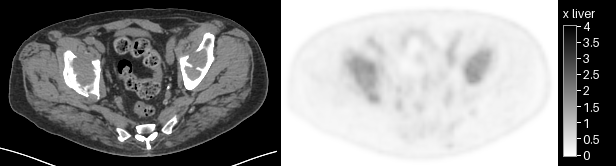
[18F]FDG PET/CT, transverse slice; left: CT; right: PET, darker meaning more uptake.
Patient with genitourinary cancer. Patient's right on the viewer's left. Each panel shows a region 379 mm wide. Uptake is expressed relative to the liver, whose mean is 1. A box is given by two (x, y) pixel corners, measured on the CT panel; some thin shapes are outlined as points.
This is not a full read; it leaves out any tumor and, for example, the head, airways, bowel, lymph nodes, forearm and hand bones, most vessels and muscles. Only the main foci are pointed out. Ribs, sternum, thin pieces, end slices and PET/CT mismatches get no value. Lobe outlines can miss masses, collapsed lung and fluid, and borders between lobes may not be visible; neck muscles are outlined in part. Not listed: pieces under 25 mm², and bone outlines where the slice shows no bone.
Pelvic level.
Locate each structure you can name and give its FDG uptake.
[{"structure": "left iliac artery", "location": "(166, 35)-(176, 47)"}, {"structure": "right external iliac or femoral artery", "location": "(84, 36)-(94, 43)"}, {"structure": "left iliac vein", "location": "(165, 48)-(173, 63)"}, {"structure": "right external iliac or femoral vein", "location": "(94, 40)-(104, 51)"}, {"structure": "left gluteus maximus", "location": "outline (232, 95) (239, 95) (241, 101) (224, 117) (192, 136) (186, 138) (176, 136) (175, 130) (200, 109) (223, 101)", "uptake": "about 0.2 x liver"}, {"structure": "right gluteus maximus", "location": "outline (32, 97) (99, 119) (114, 132) (115, 144) (106, 144) (39, 113) (32, 105)", "uptake": "about 0.2 x liver"}, {"structure": "left gluteus medius", "location": "(198, 39)-(247, 101)", "uptake": "about 0.2 x liver"}, {"structure": "right gluteus medius", "location": "(23, 58)-(61, 102)", "uptake": "about 0.3 x liver"}, {"structure": "left gluteus minimus", "location": "(204, 37)-(227, 84)", "uptake": "about 0.2 x liver"}, {"structure": "right gluteus minimus", "location": "outline (49, 60) (53, 62) (63, 81) (76, 92) (76, 95) (62, 91) (49, 76)", "uptake": "about 0.4 x liver"}, {"structure": "left iliopsoas muscle", "location": "(176, 23)-(216, 53)", "uptake": "about 0.2 x liver"}, {"structure": "right iliopsoas muscle", "location": "(58, 37)-(93, 68)", "uptake": "about 0.6 x liver"}, {"structure": "left iliac bone", "location": "(180, 33)-(214, 89)", "uptake": "about 1.1 x liver"}, {"structure": "right iliac bone and acetabulum", "location": "(63, 51)-(100, 99)", "uptake": "about 1.2 x liver"}, {"structure": "sacrum", "location": "(135, 124)-(157, 149) and (161, 117)-(175, 134) and (117, 128)-(130, 141)", "uptake": "about 0.4 x liver"}]